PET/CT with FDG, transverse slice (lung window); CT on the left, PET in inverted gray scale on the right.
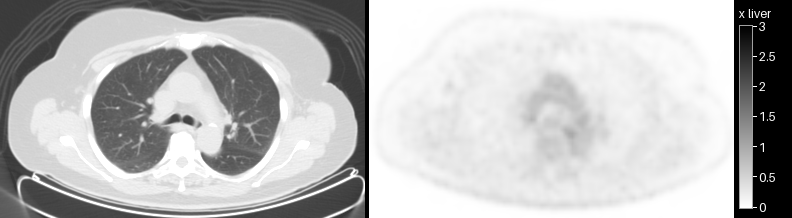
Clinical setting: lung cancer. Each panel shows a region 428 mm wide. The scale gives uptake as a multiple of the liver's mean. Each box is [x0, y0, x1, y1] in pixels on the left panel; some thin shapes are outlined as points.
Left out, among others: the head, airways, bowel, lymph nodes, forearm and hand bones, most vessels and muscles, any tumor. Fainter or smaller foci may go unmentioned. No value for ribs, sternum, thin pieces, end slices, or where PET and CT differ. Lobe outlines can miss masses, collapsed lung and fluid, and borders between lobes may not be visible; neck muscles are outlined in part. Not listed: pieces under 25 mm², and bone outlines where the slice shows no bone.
Chest.
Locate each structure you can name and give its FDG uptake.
The left lower lobe is at [201, 146, 263, 176], mean uptake 0.3 times the liver's. The right lower lobe is at outline 171,134 162,158 153,167 133,173 118,167 148,155. Left upper lobe, [191, 45, 280, 154], mean uptake 0.2 times the liver's. Right upper lobe [91, 47, 186, 165]: mean uptake 0.2 times the liver's. Aorta, [169, 73, 199, 101] and [198, 127, 221, 152], mean uptake 0.7 times the liver's. The left deep back muscles are at [186, 175, 208, 188], mean uptake 0.3 times the liver's. Right deep back muscles: [153, 174, 177, 187]. The left scapula is at outline 303,140 308,142 308,145 305,148 297,149 282,166 265,175 257,186 253,185 270,170 284,163 289,158 298,142. Right scapula at outline 62,136 69,136 80,154 91,165 109,176 111,180 108,180 90,166 73,146 63,144 60,140. Sternum: [177, 34, 202, 48]. The vertebrae (parts of two levels) are at [154, 134, 207, 177] and [179, 181, 184, 191]. The right ribs are at [97, 64, 113, 82] and [84, 96, 90, 118] and outline 90,139 93,140 99,152 111,165 125,174 140,175 124,178 114,174 99,159 90,143 and [161, 152, 169, 163]. Left ribs: [264, 65, 277, 82] and [280, 100, 286, 120] and outline 276,140 275,149 258,171 240,181 231,180 246,175 264,158 and [195, 151, 226, 179].